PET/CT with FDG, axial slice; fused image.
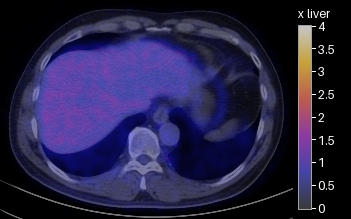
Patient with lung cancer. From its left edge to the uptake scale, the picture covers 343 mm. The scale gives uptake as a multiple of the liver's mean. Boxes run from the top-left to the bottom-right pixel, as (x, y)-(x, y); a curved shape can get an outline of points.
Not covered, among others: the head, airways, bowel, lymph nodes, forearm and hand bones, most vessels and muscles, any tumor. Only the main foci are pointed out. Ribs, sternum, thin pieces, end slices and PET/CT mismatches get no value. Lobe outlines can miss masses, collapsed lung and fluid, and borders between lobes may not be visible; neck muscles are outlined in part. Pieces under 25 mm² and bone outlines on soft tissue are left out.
Level of the lung bases and upper abdomen.
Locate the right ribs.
At (64, 37)-(72, 42) and (41, 55)-(50, 69) and (33, 87)-(38, 100) and (32, 118)-(36, 137) and (47, 162)-(74, 182).
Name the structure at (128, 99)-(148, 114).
Inferior vena cava.
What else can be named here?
Left lower lobe: (169, 108)-(259, 179); mean uptake 0.4 times the liver's
Left ribs: (250, 53)-(260, 67) and (261, 85)-(266, 99) and (257, 119)-(262, 138) and (211, 164)-(243, 186)
Right lower lobe: outline (137, 115) (143, 115) (145, 119) (129, 130) (118, 156) (104, 171) (93, 175) (73, 174) (56, 165) (47, 156) (46, 149) (60, 155) (86, 152) (109, 138) (130, 117); mean uptake 0.6 times the liver's
Liver: (37, 42)-(200, 152); mean uptake on this slice 1.0 times the whole liver's mean
Stomach: (194, 91)-(213, 122)
Spleen: (206, 118)-(236, 139)
Right deep back muscles: (97, 172)-(138, 196); mean uptake 0.4 times the liver's
Right middle lobe: outline (93, 34) (107, 35) (93, 46) (65, 49) (53, 56) (64, 45)
Vertebrae (parts of two levels): (120, 128)-(160, 175) and (140, 180)-(145, 189); mean uptake 0.5 times the liver's
Left deep back muscles: (147, 174)-(191, 198); mean uptake 0.3 times the liver's
Aorta: (158, 122)-(179, 146); mean uptake 0.7 times the liver's